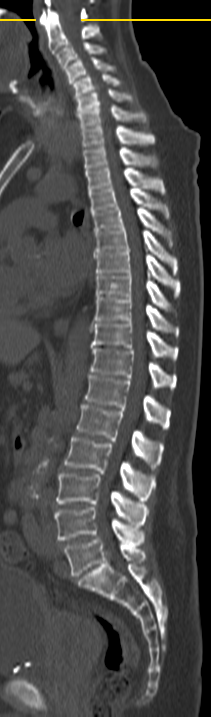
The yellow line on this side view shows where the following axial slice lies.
The line crosses the front arch of C1, the atlas.
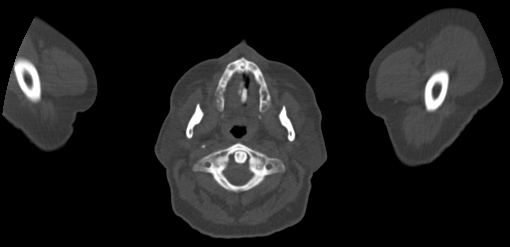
CT, axial slice, bone window.
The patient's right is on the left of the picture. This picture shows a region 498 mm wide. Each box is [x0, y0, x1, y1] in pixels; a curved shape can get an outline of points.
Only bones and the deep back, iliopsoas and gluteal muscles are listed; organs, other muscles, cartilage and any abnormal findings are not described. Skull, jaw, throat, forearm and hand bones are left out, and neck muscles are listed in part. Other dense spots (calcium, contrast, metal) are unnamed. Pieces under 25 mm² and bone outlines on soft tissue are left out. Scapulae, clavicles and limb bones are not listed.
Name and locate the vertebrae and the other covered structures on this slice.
| Structure | Location |
|---|---|
| C1 vertebra | outline 236,143 269,159 280,160 284,170 265,174 257,185 241,191 222,187 209,171 193,170 193,165 199,160 |
| part of C2 | [235, 151, 246, 162] |